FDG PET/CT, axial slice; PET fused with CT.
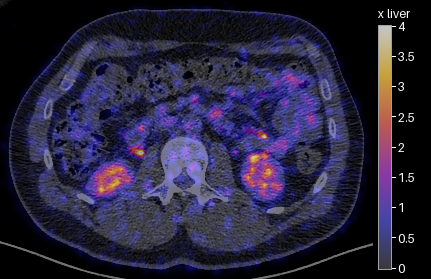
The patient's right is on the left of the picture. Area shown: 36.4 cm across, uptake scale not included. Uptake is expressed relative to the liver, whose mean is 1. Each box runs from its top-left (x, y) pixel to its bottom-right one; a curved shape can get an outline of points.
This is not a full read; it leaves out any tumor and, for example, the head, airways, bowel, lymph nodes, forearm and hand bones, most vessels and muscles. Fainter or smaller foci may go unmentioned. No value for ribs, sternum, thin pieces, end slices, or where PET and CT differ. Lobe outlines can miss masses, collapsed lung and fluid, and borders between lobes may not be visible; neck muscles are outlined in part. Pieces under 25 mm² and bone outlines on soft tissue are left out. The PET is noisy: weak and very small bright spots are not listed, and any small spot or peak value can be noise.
The slice passes through the abdomen.
[{"structure": "left kidney", "location": "(241, 154) to (285, 200)", "uptake": "mean uptake 1.8 times the liver's"}, {"structure": "right kidney", "location": "(86, 158) to (133, 196)", "uptake": "mean uptake 2.1 times the liver's"}, {"structure": "pancreas", "location": "(146, 103) to (176, 118)"}, {"structure": "aorta", "location": "(182, 114) to (202, 134)", "uptake": "mean uptake 0.8 times the liver's"}, {"structure": "inferior vena cava", "location": "(154, 115) to (174, 131)"}, {"structure": "left deep back muscles", "location": "(191, 201) to (263, 248)", "uptake": "mean uptake 0.2 times the liver's"}, {"structure": "right deep back muscles", "location": "(99, 200) to (178, 245)", "uptake": "mean uptake 0.2 times the liver's"}, {"structure": "left psoas", "location": "(208, 143) to (232, 186)", "uptake": "mean uptake 0.2 times the liver's"}, {"structure": "right psoas", "location": "(137, 147) to (158, 185)", "uptake": "mean uptake 0.3 times the liver's"}, {"structure": "vertebra", "location": "(142, 137) to (227, 205)", "uptake": "mean uptake 0.6 times the liver's"}, {"structure": "right ribs", "location": "(44, 101) to (52, 119) and (44, 150) to (52, 166) and (77, 194) to (93, 203)"}, {"structure": "left ribs", "location": "(321, 81) to (330, 99) and (330, 120) to (335, 137) and (314, 174) to (326, 193) and (267, 207) to (283, 213)"}]
On PET there is increased uptake at (244, 152) to (267, 186), (257, 180) to (267, 188) and (262, 163) to (272, 178), in or next to the left kidney (brightest of these: peak uptake 3.8 times the liver's mean). Increased uptake in or close to the right kidney lies at (97, 166) to (123, 193) and (123, 176) to (129, 181); brightest of these: peak uptake 3.8 times the liver's mean.
There is increased uptake at (130, 147) to (144, 156) (peak above 4 times the liver's mean, the top of the scale).